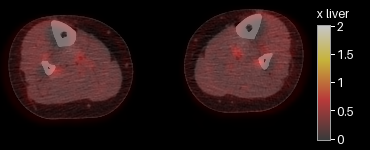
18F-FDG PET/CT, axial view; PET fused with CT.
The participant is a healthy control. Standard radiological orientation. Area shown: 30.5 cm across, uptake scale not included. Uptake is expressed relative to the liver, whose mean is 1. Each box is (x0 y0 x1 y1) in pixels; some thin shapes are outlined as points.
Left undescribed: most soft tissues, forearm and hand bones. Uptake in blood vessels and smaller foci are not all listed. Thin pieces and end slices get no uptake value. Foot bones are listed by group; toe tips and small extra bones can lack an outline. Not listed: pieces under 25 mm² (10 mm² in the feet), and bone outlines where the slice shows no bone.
Lower legs.
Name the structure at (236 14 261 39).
Left tibia, mean uptake 0.1 times the liver's.
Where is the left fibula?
At (259 53 271 68).
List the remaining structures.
Right tibia: (51 20 76 46); mean uptake 0.1 times the liver's
Right fibula: (42 60 54 74)